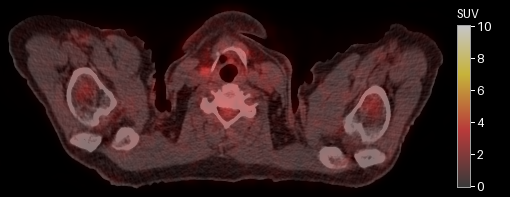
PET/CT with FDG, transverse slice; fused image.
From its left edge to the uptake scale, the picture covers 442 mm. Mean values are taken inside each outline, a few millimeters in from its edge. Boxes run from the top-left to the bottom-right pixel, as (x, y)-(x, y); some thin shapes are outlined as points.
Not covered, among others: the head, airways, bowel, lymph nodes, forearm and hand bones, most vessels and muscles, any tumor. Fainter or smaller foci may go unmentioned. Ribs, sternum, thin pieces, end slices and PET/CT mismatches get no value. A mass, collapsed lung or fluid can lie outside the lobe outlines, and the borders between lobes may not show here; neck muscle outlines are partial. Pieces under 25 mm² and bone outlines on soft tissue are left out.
The slice passes through the middle of the neck.
| Structure | Location | Uptake |
|---|---|---|
| left clavicle | (318, 147)-(346, 167) | SUVmean 1.1 |
| right clavicle | (113, 128)-(139, 149) | SUVmean 1.1 |
| left humerus | (344, 85)-(389, 145) | SUVmean 1.2 |
| right humerus | (67, 67)-(115, 128) | SUVmean 1.2 |
| left scapula | (352, 138)-(383, 167) | SUVmean 0.7 |
| right scapula | (71, 128)-(100, 151) | SUVmean 0.7 |
| cervical vertebrae (parts of two levels) | (224, 85)-(236, 90) and (201, 90)-(256, 127) | - |